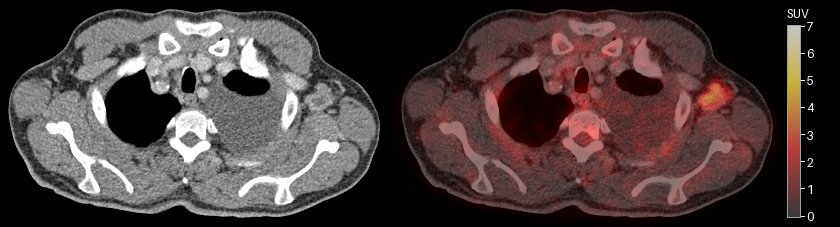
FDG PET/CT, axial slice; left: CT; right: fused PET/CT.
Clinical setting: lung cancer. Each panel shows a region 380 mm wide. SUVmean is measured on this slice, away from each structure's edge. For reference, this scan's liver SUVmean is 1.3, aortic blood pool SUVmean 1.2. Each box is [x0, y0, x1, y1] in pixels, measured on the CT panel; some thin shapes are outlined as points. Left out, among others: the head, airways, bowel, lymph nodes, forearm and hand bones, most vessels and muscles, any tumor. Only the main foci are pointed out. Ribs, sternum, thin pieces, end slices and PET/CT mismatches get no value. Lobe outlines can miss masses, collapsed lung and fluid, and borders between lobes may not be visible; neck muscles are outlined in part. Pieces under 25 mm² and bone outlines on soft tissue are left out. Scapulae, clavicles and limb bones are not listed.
Lower neck and top of the chest.
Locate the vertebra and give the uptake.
At [175, 112, 205, 139] and [169, 140, 210, 163]; SUVmean 2.0.
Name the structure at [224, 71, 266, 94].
Left upper lobe.
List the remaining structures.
Sternum: [175, 20, 223, 36]
Right ribs: [117, 58, 143, 77] and [93, 91, 106, 123] and [168, 120, 174, 127]
Left ribs: [241, 39, 267, 77] and [282, 95, 297, 127] and [208, 121, 216, 132]
Left deep back muscles: [193, 153, 221, 183]; SUVmean 0.8
Right upper lobe: [107, 71, 178, 144]; SUVmean 0.4, well below the liver
Right deep back muscles: [150, 148, 183, 181]; SUVmean 0.7
Focal uptake at the level of the lower neck or upper chest, 13 cm left of the midline, at [307, 83, 335, 105]: peak SUV 4.0 in this picture.